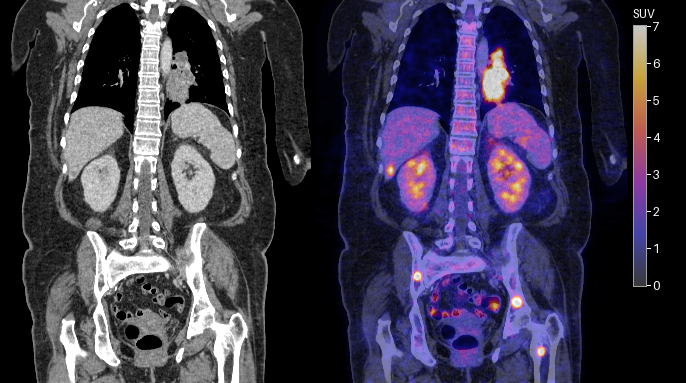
PET/CT with FDG, coronal view; left: CT; right: fused PET/CT.
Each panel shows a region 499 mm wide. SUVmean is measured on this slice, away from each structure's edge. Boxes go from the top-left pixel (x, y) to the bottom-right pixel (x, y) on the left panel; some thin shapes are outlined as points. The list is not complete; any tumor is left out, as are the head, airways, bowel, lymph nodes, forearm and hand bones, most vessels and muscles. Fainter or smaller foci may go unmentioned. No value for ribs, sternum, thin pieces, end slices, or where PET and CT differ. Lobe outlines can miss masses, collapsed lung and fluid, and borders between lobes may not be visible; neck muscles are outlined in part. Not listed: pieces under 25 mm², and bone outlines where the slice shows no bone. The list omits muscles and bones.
The plane lies in the back part of the trunk.
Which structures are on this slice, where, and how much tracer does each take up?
The left kidney is at (171, 144) to (213, 210), SUVmean 3.8. The right kidney is at (80, 154) to (119, 210), SUVmean 3.6. The liver is at (65, 106) to (123, 180), SUVmean 2.2 outside the focus. Left lower lobe (191, 55) to (228, 112) and (164, 102) to (176, 116) and (171, 42) to (177, 53): SUVmean 0.6. Right lower lobe, (72, 40) to (139, 131), SUVmean 0.8. Left upper lobe (168, 6) to (218, 64): SUVmean 0.5. Right upper lobe (86, 4) to (139, 58): SUVmean 0.6. Spleen (171, 102) to (234, 168): SUVmean 2.4 outside the focus. The aorta is at (160, 39) to (171, 75), SUVmean 1.4.
Increased uptake in or close to the left kidney lies at (175, 149) to (206, 170), (185, 177) to (209, 202) and (188, 171) to (194, 176); highest among them: peak above SUV 7, the top of the scale. On PET there is increased uptake at (91, 159) to (111, 175) and (92, 181) to (108, 197), in or next to the right kidney (brightest of these: peak above SUV 7, the top of the scale).
Increased uptake in the chest, left of the midline, next to the left lower lobe and the aorta covers (165, 46) to (193, 101) (peak above SUV 7, the top of the scale). A focus of increased uptake lies in the right hip bone, at (97, 271) to (104, 280); peak above SUV 7, the top of the scale. A focus of increased uptake lies in the left hip bone, at (195, 296) to (206, 307); peak above SUV 7, the top of the scale. A focus of increased uptake lies over the liver, at (71, 164) to (77, 175); peak above SUV 7, the top of the scale. There is a focus of increased uptake in the spleen (peak SUV 4.2 in this picture), at (206, 137) to (210, 140).
Further areas of uptake in the abdomen or pelvis: (221, 347) to (228, 355), (174, 301) to (181, 308) and (115, 309) to (118, 313); brightest of these: peak above SUV 7, the top of the scale.